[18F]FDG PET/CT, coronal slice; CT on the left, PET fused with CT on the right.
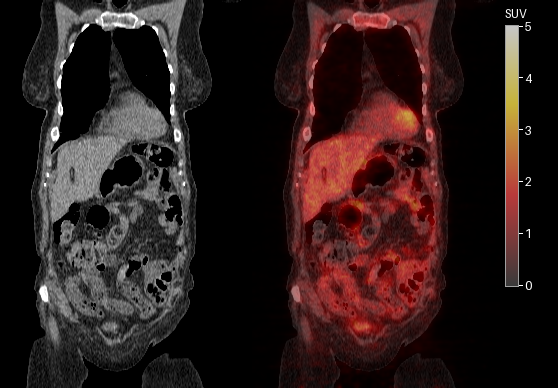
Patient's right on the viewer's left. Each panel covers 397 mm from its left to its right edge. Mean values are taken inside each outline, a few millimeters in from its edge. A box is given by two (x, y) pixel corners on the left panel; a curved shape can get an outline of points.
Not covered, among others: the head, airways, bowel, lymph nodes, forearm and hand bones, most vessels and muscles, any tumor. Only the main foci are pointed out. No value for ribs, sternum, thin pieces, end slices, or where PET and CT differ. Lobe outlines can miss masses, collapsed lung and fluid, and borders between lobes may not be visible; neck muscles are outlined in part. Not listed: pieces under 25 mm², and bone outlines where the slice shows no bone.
The plane lies in the front part of the trunk.
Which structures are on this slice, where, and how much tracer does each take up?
Structures:
- Liver: (51, 135)-(129, 220); SUVmean about 1.9
- Right middle lobe: (55, 96)-(107, 145); SUVmean about 0.2, well below the liver
- Left upper lobe: (113, 26)-(169, 119); SUVmean about 0.3, well below the liver
- Right upper lobe: (61, 24)-(110, 100); SUVmean about 0.3, well below the liver
- Stomach: (95, 156)-(143, 198); SUVmean about 0.7, well below the liver
- Myocardium: (144, 109)-(166, 134)
- Right ventricle: (108, 92)-(153, 138); SUVmean about 1.3, below the liver
- Right ilium: (38, 285)-(47, 301)
- Sternum: (101, 11)-(136, 27)
- Right ribs: (82, 24)-(88, 31) and (69, 45)-(72, 51) and (60, 60)-(65, 68) and (57, 77)-(60, 87) and (58, 103)-(62, 115) and (51, 127)-(58, 140)
- Left ribs: (152, 26)-(157, 35) and (168, 66)-(171, 72) and (170, 84)-(173, 95) and (170, 105)-(173, 115) and (174, 129)-(179, 140)